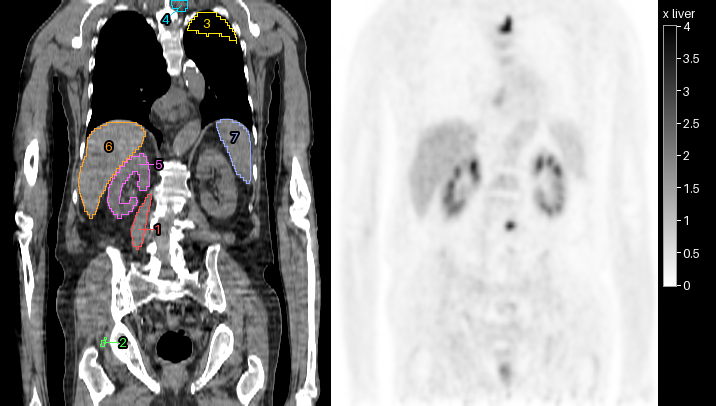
[18F]FDG PET/CT, coronal view; CT on the left, PET in inverted gray scale on the right.
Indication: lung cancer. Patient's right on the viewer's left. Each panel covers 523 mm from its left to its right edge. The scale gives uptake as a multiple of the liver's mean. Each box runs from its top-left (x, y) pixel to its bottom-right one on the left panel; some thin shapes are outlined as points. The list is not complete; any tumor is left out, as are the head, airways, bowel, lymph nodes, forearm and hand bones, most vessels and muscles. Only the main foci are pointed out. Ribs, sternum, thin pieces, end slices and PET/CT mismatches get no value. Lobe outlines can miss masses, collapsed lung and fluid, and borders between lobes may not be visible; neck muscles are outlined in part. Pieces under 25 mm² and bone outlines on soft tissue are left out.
The plane lies in the back part of the trunk.
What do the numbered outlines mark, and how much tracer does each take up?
1: right psoas, mean uptake 0.2 times the liver's
2: right gluteus minimus
3: left upper lobe, mean uptake 0.1 times the liver's
4: left deep back muscles
5: right kidney, mean uptake 1.8 times the liver's
6: liver, here 1.0 times the whole liver's mean
7: spleen, mean uptake 0.7 times the liver's
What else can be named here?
Left kidney: (196, 150) to (237, 218); mean uptake 1.5 times the liver's
Left lower lobe: (183, 31) to (250, 130); mean uptake 0.2 times the liver's
Right lower lobe: (87, 31) to (169, 143); mean uptake 0.2 times the liver's
Right upper lobe: (99, 12) to (152, 43); mean uptake 0.2 times the liver's
Aorta: (183, 62) to (204, 102) and (173, 122) to (200, 152); mean uptake 0.7 times the liver's
Right deep back muscles: (141, 0) to (163, 11); mean uptake 0.3 times the liver's
Left gluteus maximus: (251, 300) to (266, 349)
Left gluteus medius: (218, 253) to (262, 355); mean uptake 0.2 times the liver's
Right gluteus medius: (76, 253) to (110, 352); mean uptake 0.3 times the liver's
Left psoas: (187, 197) to (206, 227); mean uptake 0.2 times the liver's
Left ilium, acetabulum and ischium: outline (219, 325) (225, 325) (231, 331) (233, 337) (231, 352) (221, 362) (215, 374) (212, 374) (203, 386) (191, 393) (191, 384) (201, 378) (207, 368) (210, 344) (212, 343) (213, 334) (216, 333) (216, 328); mean uptake 0.5 times the liver's
Left ilium: (206, 244) to (225, 311); mean uptake 0.5 times the liver's
Right ilium, acetabulum and ischium: outline (106, 247) (113, 247) (114, 250) (117, 250) (124, 269) (123, 283) (127, 290) (129, 311) (122, 314) (119, 321) (127, 328) (132, 339) (135, 340) (135, 346) (144, 371) (148, 378) (158, 384) (158, 393) (155, 393) (154, 389) (150, 389) (143, 380) (136, 377) (128, 368) (126, 362) (121, 361) (111, 349) (111, 334) (115, 327) (111, 311) (113, 269); mean uptake 0.5 times the liver's
Sacrum: (125, 272) to (207, 311); mean uptake 0.5 times the liver's
Left femur: (237, 356) to (264, 405); mean uptake 0.2 times the liver's
Right femur: (79, 347) to (113, 405); mean uptake 0.2 times the liver's
Left humerus: (290, 156) to (310, 218); mean uptake 0.1 times the liver's
Right humerus: (24, 137) to (38, 186) and (16, 212) to (32, 230); mean uptake 0.1 times the liver's
Left scapula: outline (232, 0) (242, 0) (248, 9) (250, 21) (253, 25) (257, 25) (259, 28) (258, 36) (253, 36) (251, 33) (246, 9) (243, 8) (242, 5) (236, 5)
Right scapula: outline (84, 0) (105, 0) (105, 2) (99, 2) (98, 5) (95, 5) (87, 18) (84, 19) (81, 28) (81, 46) (79, 49) (75, 49) (73, 37) (79, 36) (82, 19) (90, 5) (89, 2) (84, 2)
Vertebrae (parts of 12 levels): (165, 0) to (168, 8) and (156, 9) to (176, 18) and (158, 16) to (179, 40) and (161, 37) to (182, 55) and (165, 53) to (182, 68) and (169, 69) to (179, 74) and (166, 162) to (184, 168) and (157, 172) to (187, 193) and (155, 197) to (184, 214) and (150, 219) to (157, 227) and (172, 219) to (194, 233) and (170, 231) to (182, 261) and (147, 240) to (155, 252) and (172, 250) to (184, 271) and (131, 253) to (160, 271); mean uptake 0.7 times the liver's away from the foci
Right ribs: (116, 6) to (127, 8) and (97, 19) to (105, 30) and (147, 19) to (155, 27) and (92, 37) to (96, 49) and (89, 59) to (94, 71) and (89, 84) to (91, 96) and (87, 109) to (90, 124) and (80, 144) to (83, 158) and (73, 191) to (76, 202)
Left ribs: (214, 9) to (227, 18) and (184, 16) to (191, 24) and (232, 25) to (239, 36) and (180, 31) to (182, 36) and (240, 41) to (245, 55) and (244, 66) to (248, 80) and (249, 97) to (253, 111) and (253, 128) to (256, 143) and (254, 166) to (256, 177)
Increased uptake in or close to the left kidney lies at (205, 159) to (211, 168), (217, 159) to (220, 165) and (223, 166) to (228, 174); brightest of these: peak uptake 2.8 times the liver's mean. Increased uptake in or close to the right kidney lies at (114, 181) to (122, 202), (119, 206) to (127, 211) and (139, 159) to (146, 180); highest among them: peak uptake 3.4 times the liver's mean.
There is a focus of increased uptake at the edge of the spine (peak uptake 3.8 times the liver's mean), at (167, 16) to (180, 33). A focus of increased uptake lies at the edge of the spine, at (175, 222) to (182, 227); peak uptake 3.3 times the liver's mean. At the edge of a vertebra, degenerative change or muscle can take up FDG; infection, inflammation or a tumor can look the same.